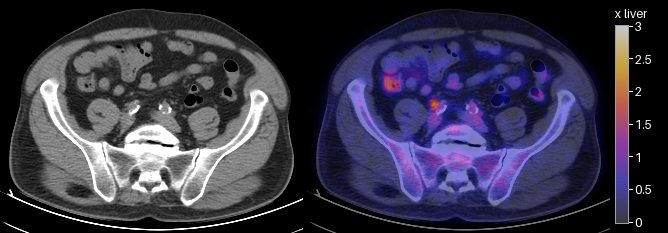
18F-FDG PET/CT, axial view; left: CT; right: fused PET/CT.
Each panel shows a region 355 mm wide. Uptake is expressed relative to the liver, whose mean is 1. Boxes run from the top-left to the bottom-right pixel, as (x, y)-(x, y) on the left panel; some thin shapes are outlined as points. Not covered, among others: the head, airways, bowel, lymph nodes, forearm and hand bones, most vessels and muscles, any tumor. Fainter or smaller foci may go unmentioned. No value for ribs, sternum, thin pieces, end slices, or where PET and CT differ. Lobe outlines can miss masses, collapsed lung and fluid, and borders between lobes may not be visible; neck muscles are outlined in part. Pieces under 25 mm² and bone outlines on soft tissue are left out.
Pelvic level.
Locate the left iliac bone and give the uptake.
Outline (254, 90) (261, 91) (267, 100) (253, 133) (217, 162) (202, 194) (190, 204) (185, 204) (181, 199) (182, 190) (195, 168) (200, 151) (220, 148) (240, 132) (250, 114) (251, 92); about 0.7 x liver.
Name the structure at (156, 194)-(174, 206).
Left paraspinal muscles.
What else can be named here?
Right gluteus maximus: outline (45, 166) (62, 172) (76, 182) (69, 189) (71, 193) (78, 196) (91, 195) (95, 201) (82, 203) (51, 186) (42, 176); about 0.2 x liver
Left common iliac artery: (159, 102)-(172, 114)
Left gluteus medius: outline (269, 117) (275, 124) (275, 136) (265, 159) (255, 168) (222, 185) (210, 186) (210, 179) (218, 166) (254, 139); about 0.2 x liver
Left iliopsoas muscle: (188, 102)-(249, 147); about 0.3 x liver
Right iliac vein: (120, 113)-(133, 128)
Right iliac bone: outline (49, 79) (57, 82) (56, 100) (70, 128) (83, 139) (101, 144) (103, 158) (114, 185) (111, 200) (104, 199) (96, 192) (84, 153) (54, 123) (40, 91) (42, 84); about 0.8 x liver
Right paraspinal muscles: (119, 189)-(145, 204); about 0.4 x liver
Left iliac vein: (152, 112)-(179, 131)
Right gluteus medius: (30, 112)-(89, 179); about 0.3 x liver
Right iliac artery: (127, 100)-(138, 113)
Sacrum: (104, 144)-(197, 191); about 0.8 x liver
Vertebra: (127, 126)-(176, 143); about 0.7 x liver
Left gluteus maximus: (200, 178)-(257, 207); about 0.2 x liver
Right iliopsoas muscle: (60, 97)-(118, 140); about 0.4 x liver